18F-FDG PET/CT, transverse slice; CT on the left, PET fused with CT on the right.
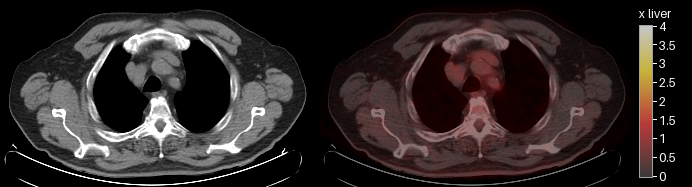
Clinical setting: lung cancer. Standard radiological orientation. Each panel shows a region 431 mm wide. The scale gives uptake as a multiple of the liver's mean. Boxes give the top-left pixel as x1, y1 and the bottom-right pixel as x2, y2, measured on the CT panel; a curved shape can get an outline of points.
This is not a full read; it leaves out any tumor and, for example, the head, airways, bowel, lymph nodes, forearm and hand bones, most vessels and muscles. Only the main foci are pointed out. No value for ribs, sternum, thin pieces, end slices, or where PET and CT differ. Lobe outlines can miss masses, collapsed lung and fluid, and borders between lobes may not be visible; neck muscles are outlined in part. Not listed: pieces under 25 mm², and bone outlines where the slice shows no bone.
Chest.
Left upper lobe, x1=175 y1=43 x2=229 y2=132, mean uptake 0.2 times the liver's. Right upper lobe x1=94 y1=48 x2=147 y2=131: mean uptake 0.2 times the liver's. Left deep back muscles x1=164 y1=135 x2=184 y2=153: mean uptake 0.3 times the liver's. The right deep back muscles are at x1=132 y1=136 x2=157 y2=155, mean uptake 0.3 times the liver's. Left scapula: outline 254,107 261,107 264,112 261,115 255,115 251,126 237,137 235,143 239,150 232,152 225,148 213,148 208,151 210,145 230,142 239,134 238,131 247,128 251,122 251,110. Right scapula: outline 53,109 65,111 66,126 82,142 105,145 108,153 91,146 81,157 77,156 75,151 79,146 78,139 66,129 61,117 53,115. The sternum is at x1=139 y1=28 x2=175 y2=43. Vertebrae (parts of two levels), x1=149 y1=98 x2=170 y2=119 and outline 151,121 154,121 153,126 159,133 164,130 166,121 168,121 183,136 169,133 162,139 160,145 158,139 152,134 137,138 136,136 148,127, mean uptake 0.6 times the liver's. The right ribs are at outline 112,42 95,77 91,79 87,85 87,80 92,69 102,53 and x1=90 y1=102 x2=97 y2=120 and outline 146,118 148,119 147,124 131,137 121,140 109,140 98,133 99,131 104,131 121,134 133,131. The left ribs are at x1=199 y1=36 x2=221 y2=58 and x1=184 y1=39 x2=188 y2=43 and x1=230 y1=78 x2=236 y2=98 and x1=216 y1=113 x2=229 y2=130 and x1=172 y1=119 x2=185 y2=131.